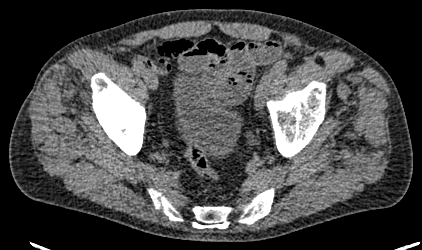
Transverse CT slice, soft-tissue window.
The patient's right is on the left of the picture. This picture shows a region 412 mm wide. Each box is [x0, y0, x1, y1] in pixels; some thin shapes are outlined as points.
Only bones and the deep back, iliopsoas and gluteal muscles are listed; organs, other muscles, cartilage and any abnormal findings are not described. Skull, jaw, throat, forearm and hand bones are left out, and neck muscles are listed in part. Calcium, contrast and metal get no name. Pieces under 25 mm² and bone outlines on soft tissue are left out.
The slice passes through the pelvis.
Left ilium at [267, 82, 325, 156] and [264, 190, 272, 207]. The right hip bone is at [90, 73, 145, 155]. Right ilium: [149, 190, 157, 202]. Sacrum at [192, 207, 231, 229] and [238, 193, 268, 224] and [161, 197, 182, 221]. Left gluteus maximus: [270, 159, 382, 221]. Right gluteus maximus: outline 44,153 86,163 108,174 148,200 162,214 162,221 140,218 75,192 46,169. Left gluteus medius at outline 367,86 377,88 383,97 385,135 374,150 377,158 365,162 338,162 316,172 295,176 295,170 321,148 349,135 355,124 360,91. The right gluteus medius is at [32, 82, 92, 158] and [101, 159, 125, 173]. The left gluteus minimus is at outline 341,83 349,88 348,115 322,144 312,147 334,109. The right gluteus minimus is at outline 64,79 74,82 77,93 111,140 112,147 93,138 70,110 64,98. The left iliopsoas is at [272, 54, 345, 93]. The right iliopsoas is at [76, 53, 145, 99].